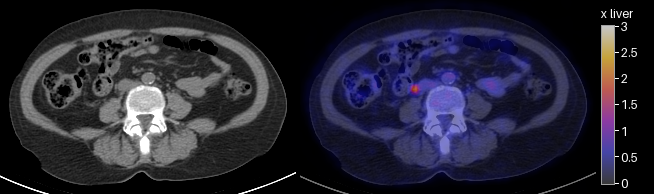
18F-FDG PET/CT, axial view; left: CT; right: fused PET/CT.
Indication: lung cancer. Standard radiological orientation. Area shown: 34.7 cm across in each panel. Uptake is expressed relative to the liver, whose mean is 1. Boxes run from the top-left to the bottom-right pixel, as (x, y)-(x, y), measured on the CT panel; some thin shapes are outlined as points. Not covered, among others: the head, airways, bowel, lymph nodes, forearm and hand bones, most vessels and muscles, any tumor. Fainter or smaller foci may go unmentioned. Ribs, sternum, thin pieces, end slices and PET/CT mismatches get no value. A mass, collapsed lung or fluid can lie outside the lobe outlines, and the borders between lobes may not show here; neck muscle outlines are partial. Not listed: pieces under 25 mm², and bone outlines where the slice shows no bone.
Abdomen.
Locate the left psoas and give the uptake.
At (167, 93)-(188, 118); mean uptake 0.2 times the liver's.
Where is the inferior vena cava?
At (123, 81)-(133, 86).
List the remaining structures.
Left deep back muscles: (152, 129)-(194, 163); mean uptake 0.3 times the liver's
Right deep back muscles: (94, 134)-(138, 165); mean uptake 0.3 times the liver's
Right psoas: (101, 98)-(120, 122); mean uptake 0.3 times the liver's
Vertebrae (parts of two levels): (115, 86)-(177, 134) and (150, 125)-(158, 132) and (130, 126)-(140, 134) and (140, 138)-(148, 153); mean uptake 0.6 times the liver's
Aorta: (144, 73)-(153, 81)